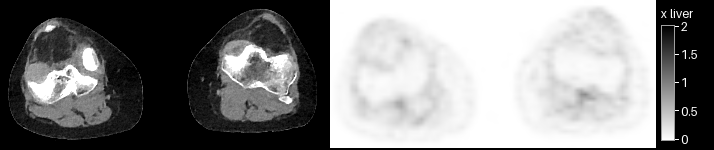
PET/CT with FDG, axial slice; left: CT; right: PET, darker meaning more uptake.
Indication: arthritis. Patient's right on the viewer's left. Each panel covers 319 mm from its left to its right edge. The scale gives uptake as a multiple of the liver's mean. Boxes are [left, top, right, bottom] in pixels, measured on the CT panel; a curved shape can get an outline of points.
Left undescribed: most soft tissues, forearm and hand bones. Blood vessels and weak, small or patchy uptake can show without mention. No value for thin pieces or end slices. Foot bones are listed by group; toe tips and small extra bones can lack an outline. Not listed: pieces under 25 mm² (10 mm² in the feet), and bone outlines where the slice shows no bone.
Level of the knees.
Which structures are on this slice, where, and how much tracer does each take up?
On this slice:
Right femur: [79, 47, 96, 66]
Left fibula: [278, 92, 293, 103]
Right patella: [45, 26, 52, 29]
Left tibia: [223, 39, 296, 94]; mean uptake 0.1 times the liver's
Right tibia: [28, 58, 99, 101]; mean uptake 0.1 times the liver's